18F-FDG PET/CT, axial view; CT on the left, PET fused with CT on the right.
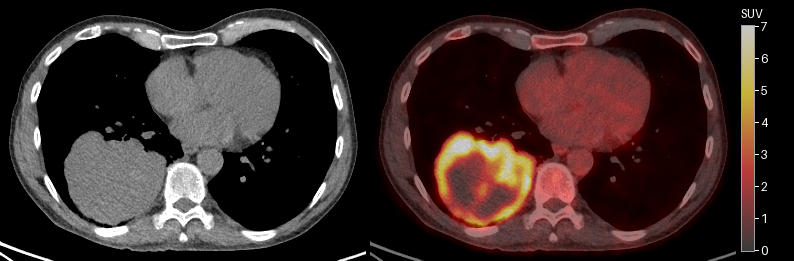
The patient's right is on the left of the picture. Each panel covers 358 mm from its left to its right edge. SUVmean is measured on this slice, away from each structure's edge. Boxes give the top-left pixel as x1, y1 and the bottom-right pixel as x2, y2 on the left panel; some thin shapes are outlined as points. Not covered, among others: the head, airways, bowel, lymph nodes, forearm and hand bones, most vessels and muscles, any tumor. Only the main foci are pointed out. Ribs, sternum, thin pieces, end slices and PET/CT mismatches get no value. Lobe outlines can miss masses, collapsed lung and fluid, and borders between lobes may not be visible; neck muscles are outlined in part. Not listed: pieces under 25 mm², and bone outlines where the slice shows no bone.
Thoracic level.
The lower lobe of the left lung is at x1=209 y1=104 x2=335 y2=230, mean SUV 0.5. The lower lobe of the right lung is at outline 49,74 74,78 121,103 132,106 149,104 168,133 180,144 180,156 170,160 162,150 147,145 143,134 130,124 113,120 84,122 72,132 61,165 61,180 70,207 50,179 39,130 38,97, mean SUV 0.4. Middle lobe of the right lung, x1=49 y1=35 x2=157 y2=105, mean SUV 0.4. The upper lobe of the left lung is at x1=242 y1=31 x2=334 y2=114, mean SUV 0.3. Heart muscle outline 261,66 280,78 283,103 276,121 265,133 255,139 243,140 239,133 259,124 270,109 270,84 265,79 255,79 232,91 208,96 207,93 233,76: mean SUV 1.4. Left atrium x1=172 y1=109 x2=234 y2=143: mean SUV 1.5. Right atrium, x1=143 y1=61 x2=199 y2=116, mean SUV 1.4. The left ventricle is at x1=207 y1=80 x2=271 y2=133, mean SUV 1.6. The right ventricle is at x1=184 y1=49 x2=261 y2=94, mean SUV 1.4. The aorta is at x1=196 y1=149 x2=223 y2=174, mean SUV 1.6. Left paraspinal muscles, x1=188 y1=222 x2=237 y2=243, mean SUV 0.7. Right paraspinal muscles, x1=133 y1=221 x2=178 y2=240, mean SUV 0.7. Sternum at x1=161 y1=33 x2=216 y2=48. Vertebrae (parts of two levels), x1=153 y1=164 x2=213 y2=228 and x1=180 y1=234 x2=186 y2=240, mean SUV 2.1. The right ribs are at x1=74 y1=28 x2=96 y2=40 and x1=45 y1=48 x2=59 y2=65 and x1=31 y1=84 x2=39 y2=103 and x1=35 y1=129 x2=40 y2=149 and x1=45 y1=177 x2=58 y2=201 and x1=96 y1=226 x2=128 y2=236. The left ribs are at x1=315 y1=41 x2=331 y2=63 and x1=333 y1=87 x2=341 y2=110 and x1=335 y1=138 x2=341 y2=157 and x1=310 y1=185 x2=324 y2=207 and x1=241 y1=231 x2=273 y2=240.
Increased uptake in the chest, right of the midline, next to the lower lobe of the right lung covers x1=65 y1=132 x2=164 y2=228 (peak above the display maximum of SUV 7). A focus of increased uptake lies in the chest, right of the midline, at x1=106 y1=181 x2=118 y2=198; SUV up to 3.6 here.